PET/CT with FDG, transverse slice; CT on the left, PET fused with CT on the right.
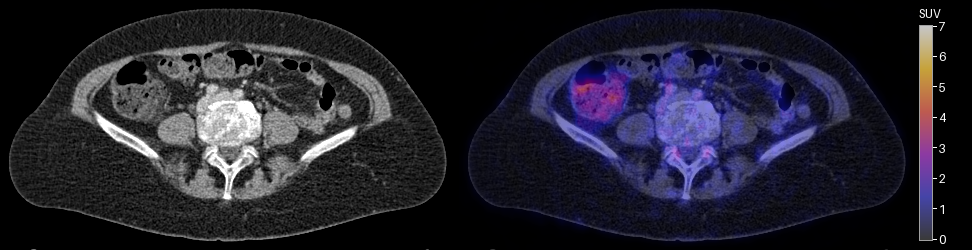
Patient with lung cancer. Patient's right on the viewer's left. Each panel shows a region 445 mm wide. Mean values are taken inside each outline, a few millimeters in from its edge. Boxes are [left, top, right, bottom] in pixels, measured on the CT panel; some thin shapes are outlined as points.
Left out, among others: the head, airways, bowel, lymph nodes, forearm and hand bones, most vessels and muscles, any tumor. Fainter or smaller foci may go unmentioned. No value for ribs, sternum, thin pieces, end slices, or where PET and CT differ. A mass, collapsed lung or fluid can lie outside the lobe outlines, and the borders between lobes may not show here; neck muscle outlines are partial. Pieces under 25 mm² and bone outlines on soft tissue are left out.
Lower abdomen, at the iliac crests.
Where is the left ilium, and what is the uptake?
Outline 354,126 355,133 349,139 313,157 309,162 300,160 314,144; SUVmean about 1.2.
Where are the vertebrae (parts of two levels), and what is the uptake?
At [205, 101, 258, 130] and [202, 146, 215, 157] and [244, 146, 258, 156] and outline 213,154 229,166 244,154 252,158 250,163 235,174 228,199 224,196 227,181 224,173 208,161; SUVmean about 1.4.
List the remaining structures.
Left common iliac artery: [233, 89, 244, 97]
Right ilium: outline 94,112 147,144 158,157 148,157 133,146 114,139 99,125; SUVmean about 1.1
Left deep back muscles: [237, 160, 295, 199]; SUVmean about 0.7
Right common iliac artery: [207, 84, 218, 94]
Right deep back muscles: [162, 160, 221, 197]; SUVmean about 0.6
Left psoas: [264, 111, 296, 142]; SUVmean about 0.8
Left common iliac vein: [213, 91, 235, 100]
Right psoas: [157, 114, 193, 143]; SUVmean about 0.8
Right common iliac vein: [196, 97, 212, 113]